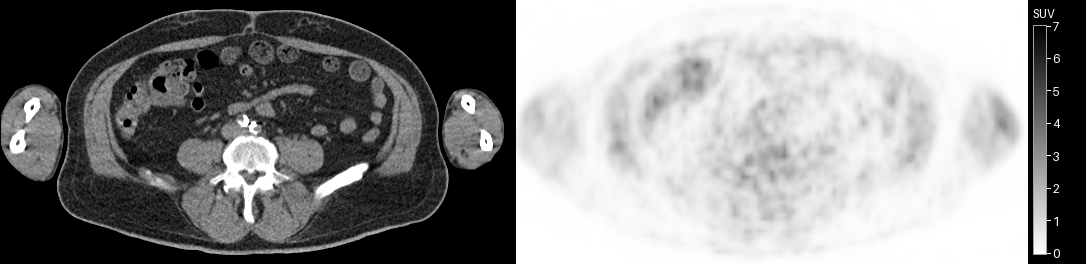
FDG PET/CT, axial slice; left: CT; right: PET, darker meaning more uptake.
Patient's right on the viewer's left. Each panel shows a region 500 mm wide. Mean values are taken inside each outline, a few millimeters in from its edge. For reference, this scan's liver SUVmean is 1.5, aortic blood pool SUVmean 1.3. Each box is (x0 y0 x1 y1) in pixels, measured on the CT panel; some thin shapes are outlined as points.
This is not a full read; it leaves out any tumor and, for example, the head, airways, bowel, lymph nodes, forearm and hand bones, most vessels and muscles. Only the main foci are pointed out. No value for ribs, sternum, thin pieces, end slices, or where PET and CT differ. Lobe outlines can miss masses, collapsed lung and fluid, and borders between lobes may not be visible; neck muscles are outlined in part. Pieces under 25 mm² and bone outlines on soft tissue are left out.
Level of the iliac crests.
[{"structure": "left common iliac artery", "location": "(249 122 260 133)"}, {"structure": "right common iliac artery", "location": "(237 116 248 125)"}, {"structure": "left deep back muscles", "location": "(257 188 313 238)", "uptake": "SUVmean about 0.9"}, {"structure": "right deep back muscles", "location": "(184 188 243 239)", "uptake": "SUVmean about 0.9"}, {"structure": "left psoas", "location": "(277 139 320 171)", "uptake": "SUVmean about 1.3"}, {"structure": "right psoas", "location": "(178 140 222 173)", "uptake": "SUVmean about 1.1"}, {"structure": "left ilium", "location": "outline 360,163 367,163 367,168 359,179 340,185 319,199 315,198 315,188", "uptake": "SUVmean about 1.0"}, {"structure": "right ilium", "location": "(146 171 170 187)"}, {"structure": "vertebra", "location": "outline 240,137 267,140 274,148 274,170 287,177 272,182 268,188 260,185 256,189 251,197 253,221 244,218 246,202 242,184 224,188 228,183 223,179 212,182 228,170 224,151", "uptake": "SUVmean about 2.0"}]